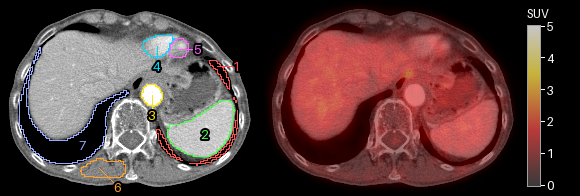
[18F]FDG PET/CT, axial slice; left: CT; right: fused PET/CT.
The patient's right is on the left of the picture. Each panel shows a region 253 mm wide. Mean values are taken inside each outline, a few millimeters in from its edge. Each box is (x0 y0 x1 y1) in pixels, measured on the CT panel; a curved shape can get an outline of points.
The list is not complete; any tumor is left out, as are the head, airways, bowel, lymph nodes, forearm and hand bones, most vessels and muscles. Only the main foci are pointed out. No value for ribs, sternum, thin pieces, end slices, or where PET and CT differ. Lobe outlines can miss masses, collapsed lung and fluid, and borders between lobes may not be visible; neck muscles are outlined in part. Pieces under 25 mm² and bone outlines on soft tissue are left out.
Lower chest and upper abdomen.
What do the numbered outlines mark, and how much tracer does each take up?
1: left lower lobe
2: spleen, SUVmean 1.6
3: aorta, SUVmean 1.5
4: right ventricle, SUVmean 1.2
5: myocardium
6: right deep back muscles, SUVmean 0.7
7: right lower lobe, SUVmean 0.5
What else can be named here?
Liver: (29 32 149 136) and (166 69 180 74); SUVmean 1.7
Right middle lobe: (76 24 94 31)
Stomach: (161 64 220 123); SUVmean 1.5
Inferior vena cava: (90 81 115 97); SUVmean 1.4
Left deep back muscles: (138 160 180 180); SUVmean 0.7
Vertebrae (parts of two levels): (107 100 152 159) and (126 167 137 179); SUVmean 1.0
Right ribs: (38 29 54 43) and (21 66 29 79) and (13 95 18 106) and (15 123 22 137) and (104 136 110 147) and (32 154 43 165) and (64 164 75 171)
Left ribs: (201 41 214 51) and (223 61 231 71) and (232 86 239 97) and (240 114 243 128) and (217 152 229 163) and (178 164 188 169)